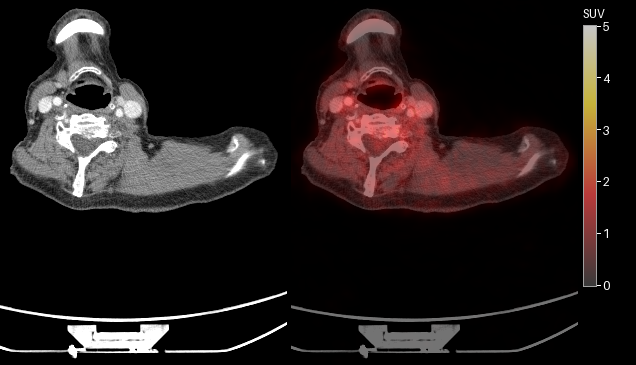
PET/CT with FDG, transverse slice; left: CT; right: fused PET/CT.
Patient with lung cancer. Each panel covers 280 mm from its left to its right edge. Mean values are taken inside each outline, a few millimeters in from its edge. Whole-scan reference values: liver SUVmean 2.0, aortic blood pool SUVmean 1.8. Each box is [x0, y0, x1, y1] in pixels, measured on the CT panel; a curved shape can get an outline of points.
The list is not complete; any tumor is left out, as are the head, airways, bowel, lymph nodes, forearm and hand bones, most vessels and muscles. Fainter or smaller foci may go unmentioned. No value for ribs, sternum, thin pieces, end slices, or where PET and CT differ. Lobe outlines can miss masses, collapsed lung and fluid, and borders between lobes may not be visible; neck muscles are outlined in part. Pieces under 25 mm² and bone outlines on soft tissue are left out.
Level of the lower cervical spine.
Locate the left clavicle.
At [230, 139, 238, 149].
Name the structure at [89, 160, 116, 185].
Left paraspinal muscles (part), mean SUV 1.0.
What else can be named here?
Left scapula: [227, 152, 249, 177]
Cervical vertebrae (parts of three levels): [72, 114, 97, 121] and [57, 117, 108, 150] and [109, 131, 119, 136] and outline 109,140 113,140 116,147 111,152 100,150 91,157 83,168 82,193 80,196 74,195 74,182 80,165 78,159 90,156 98,146; mean SUV 1.5
Right paraspinal muscles (part): [46, 151, 70, 176]; mean SUV 0.9